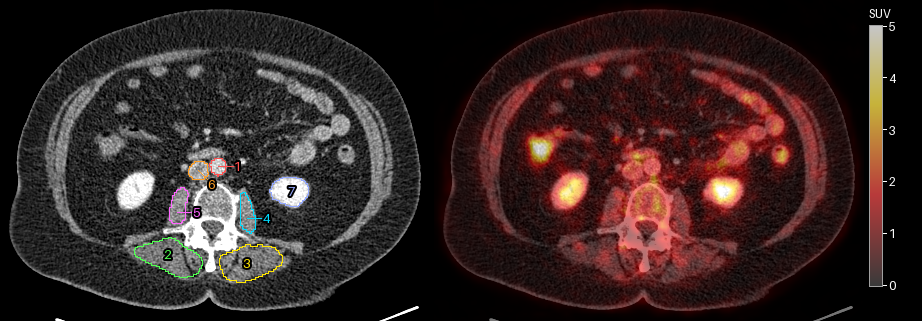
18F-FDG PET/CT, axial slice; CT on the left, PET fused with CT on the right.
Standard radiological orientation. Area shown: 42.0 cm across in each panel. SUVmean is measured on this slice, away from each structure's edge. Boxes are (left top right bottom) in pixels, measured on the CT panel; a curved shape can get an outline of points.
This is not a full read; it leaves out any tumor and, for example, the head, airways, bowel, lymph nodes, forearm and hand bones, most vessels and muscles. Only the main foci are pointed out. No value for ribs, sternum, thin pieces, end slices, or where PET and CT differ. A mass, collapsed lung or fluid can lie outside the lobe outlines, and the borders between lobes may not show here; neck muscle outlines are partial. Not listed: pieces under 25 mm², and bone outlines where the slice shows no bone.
Abdomen.
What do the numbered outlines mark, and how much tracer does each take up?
1: aorta, SUVmean about 1.7
2: right deep back muscles, SUVmean about 0.8
3: left deep back muscles, SUVmean about 0.9
4: left psoas, SUVmean about 1.1
5: right psoas, SUVmean about 1.2
6: inferior vena cava, SUVmean about 1.9
7: left kidney, SUVmean about 3.7
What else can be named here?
Right kidney: (117 172 153 208); SUVmean about 3.0
Vertebrae (parts of two levels): (165 183 248 248) and (194 237 207 248) and (216 240 227 249) and (206 249 215 271); SUVmean about 2.0
Increased uptake in or close to the left kidney lies at (283 187 295 196); peak over SUV 5, where the scale ends.
Further areas of uptake in the abdomen or pelvis: (100 145 110 154); peak over SUV 5, where the scale ends.